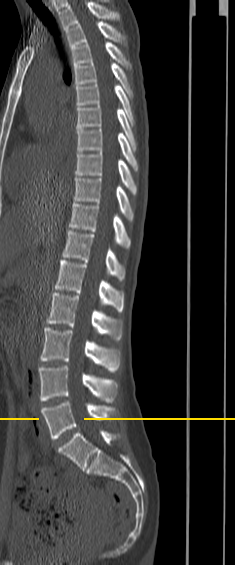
Sagittal CT along the spine; the yellow line, broken over the vertebra, marks the level of the next picture.
The line crosses the L5 vertebral body.
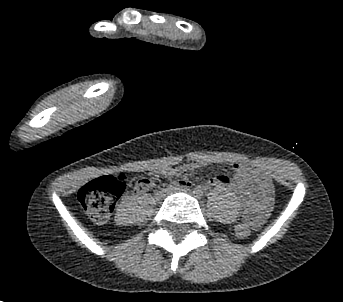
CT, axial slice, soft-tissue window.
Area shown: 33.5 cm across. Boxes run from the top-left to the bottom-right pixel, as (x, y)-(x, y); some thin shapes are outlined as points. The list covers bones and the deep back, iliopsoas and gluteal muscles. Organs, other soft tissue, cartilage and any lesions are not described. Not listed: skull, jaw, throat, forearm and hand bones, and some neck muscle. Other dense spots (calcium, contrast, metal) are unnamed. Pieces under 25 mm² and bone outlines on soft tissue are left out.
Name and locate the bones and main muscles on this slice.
The L5 vertebra is at (155, 193)-(208, 229) and outline (159, 230) (165, 230) (176, 245) (195, 231) (201, 244) (179, 256) (177, 266) (172, 269) (173, 253) (150, 241). Left iliac bone: outline (298, 183) (303, 185) (302, 201) (265, 246) (253, 250) (255, 243) (283, 215). Right iliac bone at outline (53, 194) (58, 197) (75, 224) (100, 248) (101, 253) (90, 250) (73, 233) (59, 213) (53, 201). Left paraspinal muscles: (182, 242)-(243, 281). Right paraspinal muscles at (112, 239)-(169, 278). The left psoas muscle is at (206, 188)-(237, 222). Right psoas muscle at (115, 191)-(155, 224).